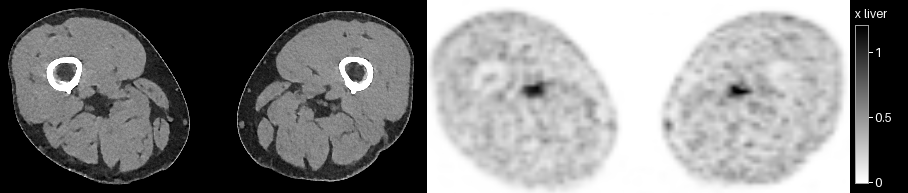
18F-FDG PET/CT, axial view; left: CT; right: PET, darker meaning more uptake.
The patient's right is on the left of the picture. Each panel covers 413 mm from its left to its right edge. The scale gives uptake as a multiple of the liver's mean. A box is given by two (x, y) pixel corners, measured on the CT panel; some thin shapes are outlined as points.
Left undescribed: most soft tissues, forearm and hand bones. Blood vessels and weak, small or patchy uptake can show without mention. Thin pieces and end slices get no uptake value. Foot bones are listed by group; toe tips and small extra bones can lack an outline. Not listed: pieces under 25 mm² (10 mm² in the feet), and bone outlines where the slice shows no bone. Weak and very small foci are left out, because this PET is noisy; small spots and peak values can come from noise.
Thigh level.
Left femur, (339, 55)-(374, 93), mean uptake 0.2 times the liver's. Right femur, (46, 57)-(82, 93), mean uptake 0.2 times the liver's.